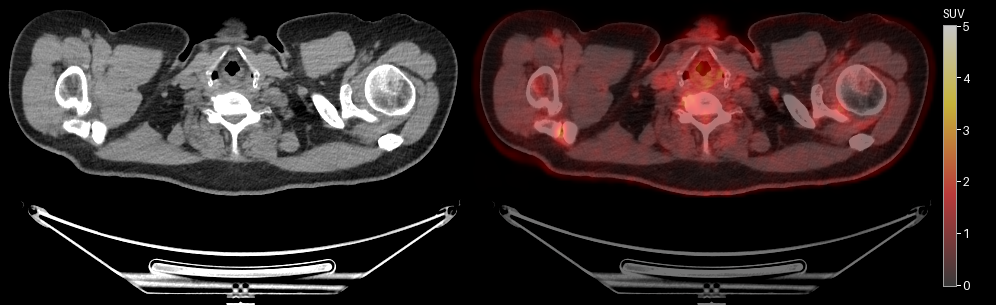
FDG PET/CT, transverse slice; left: CT; right: fused PET/CT.
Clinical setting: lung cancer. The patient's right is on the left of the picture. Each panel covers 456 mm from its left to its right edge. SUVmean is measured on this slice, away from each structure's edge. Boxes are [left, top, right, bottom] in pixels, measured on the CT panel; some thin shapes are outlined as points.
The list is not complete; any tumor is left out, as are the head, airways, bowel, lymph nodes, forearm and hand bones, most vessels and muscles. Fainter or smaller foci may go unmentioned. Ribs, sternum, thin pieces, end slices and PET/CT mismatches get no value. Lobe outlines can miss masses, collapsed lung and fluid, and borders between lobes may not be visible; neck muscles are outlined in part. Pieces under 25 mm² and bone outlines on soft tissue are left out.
Lower neck.
Left deep back muscles (part), [241, 128, 273, 157], SUVmean 1.0. Right deep back muscles (part), [192, 126, 224, 153], SUVmean 0.8. Left clavicle, [314, 96, 346, 128], SUVmean 0.5. Right clavicle: [91, 122, 105, 142]. Left humerus [365, 65, 414, 115]: SUVmean 0.5. Right humerus, [55, 66, 89, 115], SUVmean 1.1. Left scapula, [340, 86, 377, 122] and [378, 133, 402, 150], SUVmean 0.7. Right scapula [64, 115, 91, 136]: SUVmean 1.2. The cervical vertebrae (parts of two levels) are at [211, 93, 242, 110] and outline 243,97 252,111 269,108 270,112 262,113 258,119 242,127 235,136 235,143 231,131 220,121 210,121 205,111 209,109 235,125 247,113 218,112 215,102 230,111.